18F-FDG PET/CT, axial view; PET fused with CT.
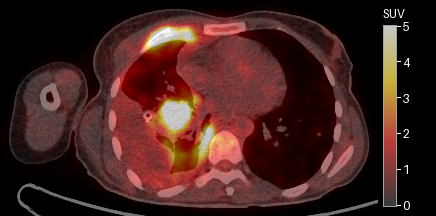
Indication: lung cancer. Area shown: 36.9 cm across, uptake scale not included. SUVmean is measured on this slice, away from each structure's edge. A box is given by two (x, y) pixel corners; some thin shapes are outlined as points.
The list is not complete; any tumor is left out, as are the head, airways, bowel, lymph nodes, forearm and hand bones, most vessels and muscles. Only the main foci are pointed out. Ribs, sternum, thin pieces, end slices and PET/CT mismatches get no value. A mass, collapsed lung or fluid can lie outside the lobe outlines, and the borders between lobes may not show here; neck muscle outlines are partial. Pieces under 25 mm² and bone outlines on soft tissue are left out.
Thoracic level.
| Structure | Location | Uptake |
|---|---|---|
| left lower lobe | (243, 103)-(334, 187) | SUVmean about 0.5 |
| right lower lobe | outline (204, 120) (208, 124) (206, 125) (206, 127) (204, 129) (205, 130) (204, 129) (203, 130) (202, 138) (197, 147) (199, 149) (198, 150) (198, 156) (197, 157) (197, 161) (195, 163) (194, 167) (191, 169) (188, 169) (186, 171) (181, 170) (170, 173) (169, 171) (173, 164) (174, 153) (169, 147) (161, 143) (156, 138) (156, 133) (157, 132) (162, 136) (167, 137) (173, 144) (177, 139) (176, 138) (177, 137) (179, 137) (181, 139) (185, 138) (187, 140) (191, 140) (192, 139) (191, 135) (193, 131) (195, 130) (195, 137) (194, 138) (194, 143) (195, 144) (200, 140) (203, 135) (200, 130) (200, 126) (201, 123) and (188, 97)-(194, 109) | no mean, as the focus overlaps it |
| right middle lobe | (123, 59)-(191, 112) | SUVmean about 1.1 |
| left upper lobe | (243, 29)-(334, 108) | SUVmean about 0.3 |
| right upper lobe | (129, 40)-(182, 73) | - |
| myocardium | (238, 56)-(282, 105) | - |
| left atrium | (206, 86)-(260, 116) | SUVmean about 0.9 |
| right atrium | (181, 59)-(217, 92) | SUVmean about 1.0 |
| left ventricle | (232, 69)-(271, 98) | SUVmean about 0.9 |
| right ventricle | (213, 39)-(262, 64) | SUVmean about 0.9 |
| aorta | (233, 117)-(254, 138) | SUVmean about 1.2 |
| left deep back muscles | (233, 182)-(268, 198) | SUVmean about 0.7 |
| right deep back muscles | (187, 180)-(223, 196) | SUVmean about 0.8 |
| right humerus | (40, 83)-(59, 110) | SUVmean about 0.4 |
| left scapula | (328, 146)-(353, 176) | - |
| sternum | (205, 23)-(243, 35) | - |
| vertebrae (parts of two levels) | (208, 131)-(241, 164) and (196, 170)-(249, 186) and (227, 187)-(232, 193) | SUVmean about 2.0 |
| right ribs | (141, 29)-(168, 52) and (112, 79)-(118, 96) and (109, 111)-(114, 130) and (113, 139)-(120, 158) and (129, 171)-(143, 189) and (158, 184)-(186, 196) | - |
| left ribs | (324, 68)-(334, 85) and (335, 102)-(340, 116) and (333, 125)-(340, 141) and (321, 153)-(331, 173) and (282, 184)-(306, 196) | - |
There is a focus of increased uptake in the chest, right of the midline, next to the right middle lobe and the right lower lobe (peak over SUV 5, where the scale ends), at (151, 95)-(199, 138). Focal uptake in the chest, right of the midline, next to the right upper lobe, at (145, 26)-(197, 51): peak over SUV 5, where the scale ends. There is a focus of increased uptake at the edge of the right lower lobe (peak over SUV 5, where the scale ends), at (163, 123)-(215, 166).